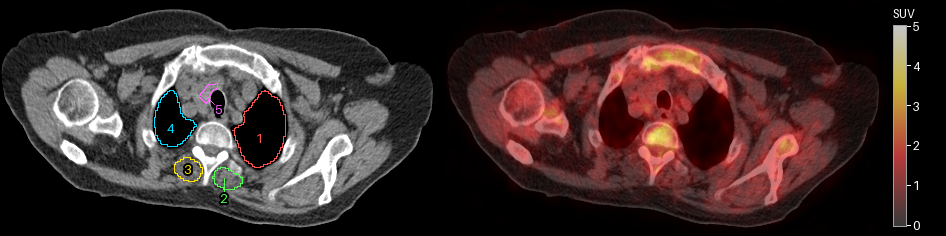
PET/CT with FDG, transverse slice; left: CT; right: fused PET/CT.
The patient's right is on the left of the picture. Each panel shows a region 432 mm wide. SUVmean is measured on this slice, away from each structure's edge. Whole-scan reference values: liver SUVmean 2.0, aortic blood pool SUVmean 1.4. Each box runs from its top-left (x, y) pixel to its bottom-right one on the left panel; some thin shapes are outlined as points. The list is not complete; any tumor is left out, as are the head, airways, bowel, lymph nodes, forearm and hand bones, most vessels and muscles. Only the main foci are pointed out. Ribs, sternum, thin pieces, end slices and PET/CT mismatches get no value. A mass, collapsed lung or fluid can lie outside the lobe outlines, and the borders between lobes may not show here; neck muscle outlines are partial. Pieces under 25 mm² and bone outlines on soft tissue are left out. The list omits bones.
The slice passes through the thoracic inlet.
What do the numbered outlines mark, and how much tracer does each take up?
1: left upper lobe, SUVmean about 0.4, well below the liver
2: left deep back muscles, SUVmean about 0.9
3: right deep back muscles, SUVmean about 0.6
4: right upper lobe, SUVmean about 0.7, well below the liver
5: right thyroid lobe
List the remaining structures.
Left thyroid lobe: (218, 81) to (222, 88)